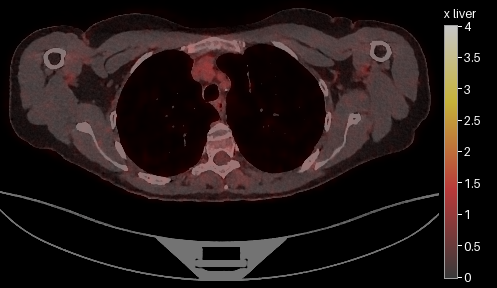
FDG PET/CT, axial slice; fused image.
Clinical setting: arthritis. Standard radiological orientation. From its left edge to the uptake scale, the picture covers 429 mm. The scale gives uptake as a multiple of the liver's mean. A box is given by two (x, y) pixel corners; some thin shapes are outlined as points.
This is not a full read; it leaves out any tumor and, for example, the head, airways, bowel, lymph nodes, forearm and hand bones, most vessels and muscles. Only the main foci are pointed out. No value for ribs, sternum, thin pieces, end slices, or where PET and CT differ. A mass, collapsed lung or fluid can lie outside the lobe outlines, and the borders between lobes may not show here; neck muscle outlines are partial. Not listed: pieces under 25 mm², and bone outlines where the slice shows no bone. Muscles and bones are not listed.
Chest.
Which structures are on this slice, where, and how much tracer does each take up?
Structures:
- Left lower lobe: (235, 137)-(314, 173); mean uptake 0.1 times the liver's
- Left upper lobe: (217, 45)-(325, 145); mean uptake 0.1 times the liver's
- Right upper lobe: (115, 49)-(217, 176); mean uptake 0.1 times the liver's